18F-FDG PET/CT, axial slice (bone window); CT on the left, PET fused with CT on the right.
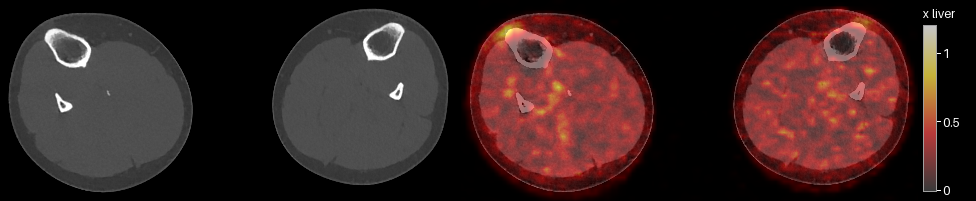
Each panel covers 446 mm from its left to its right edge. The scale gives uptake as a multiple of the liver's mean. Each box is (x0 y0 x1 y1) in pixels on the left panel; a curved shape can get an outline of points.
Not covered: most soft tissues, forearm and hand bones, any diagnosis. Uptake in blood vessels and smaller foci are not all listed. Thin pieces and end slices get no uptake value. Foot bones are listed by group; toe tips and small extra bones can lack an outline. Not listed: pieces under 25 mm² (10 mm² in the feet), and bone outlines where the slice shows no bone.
The slice passes through the lower legs.
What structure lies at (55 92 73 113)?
Right fibula.
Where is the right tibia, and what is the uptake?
At (44 28 91 68); mean uptake 0.1 times the liver's outside the focus.
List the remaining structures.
Left fibula: (390 82 403 99)
Left tibia: (362 22 404 61); mean uptake 0.1 times the liver's
A focus of increased uptake lies at the edge of the right tibia, at (39 27 50 35); peak uptake 1.0 times the liver's mean. A blood vessel, other physiologic uptake, inflammation or a lesion can look like this.